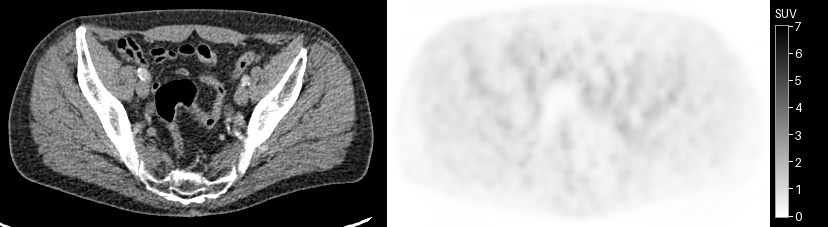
PET/CT with FDG, axial slice; left: CT; right: PET, darker meaning more uptake.
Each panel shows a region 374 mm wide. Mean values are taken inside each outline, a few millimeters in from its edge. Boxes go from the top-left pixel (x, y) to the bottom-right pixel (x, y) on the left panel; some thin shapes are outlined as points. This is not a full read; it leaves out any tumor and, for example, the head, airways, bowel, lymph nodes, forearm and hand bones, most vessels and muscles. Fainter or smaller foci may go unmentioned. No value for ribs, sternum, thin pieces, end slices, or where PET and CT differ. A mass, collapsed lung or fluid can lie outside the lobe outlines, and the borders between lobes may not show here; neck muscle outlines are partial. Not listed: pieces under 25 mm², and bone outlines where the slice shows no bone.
Pelvis.
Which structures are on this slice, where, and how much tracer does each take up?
| Structure | Location | Uptake |
|---|---|---|
| left external iliac artery | (241, 74) to (249, 84) | - |
| right external iliac artery | (138, 68) to (149, 80) | - |
| left external iliac vein | (235, 85) to (247, 104) | - |
| right iliac vein | (136, 81) to (147, 96) | - |
| left gluteus maximus | outline (335, 138) (343, 138) (346, 144) (343, 155) (335, 163) (289, 173) (243, 197) (230, 195) (235, 185) (278, 154) | mean SUV 0.5 |
| right gluteus maximus | outline (35, 125) (131, 174) (146, 195) (143, 198) (130, 197) (51, 166) (36, 143) | mean SUV 0.6 |
| left gluteus medius | outline (327, 53) (337, 59) (348, 82) (351, 94) (349, 123) (331, 137) (272, 149) (290, 127) (324, 98) (327, 90) (324, 54) | mean SUV 0.6 |
| right gluteus medius | outline (50, 50) (57, 51) (55, 80) (61, 98) (86, 125) (92, 137) (103, 142) (104, 146) (55, 132) (36, 120) (33, 88) (42, 57) | mean SUV 0.7 |
| left gluteus minimus | outline (313, 53) (323, 53) (320, 92) (294, 123) (281, 127) (282, 117) (292, 109) (307, 84) (309, 59) | mean SUV 0.7 |
| right gluteus minimus | outline (67, 41) (72, 41) (74, 47) (75, 80) (97, 114) (100, 129) (84, 120) (68, 100) (59, 80) (59, 53) | mean SUV 0.7 |
| left iliopsoas muscle | (248, 41) to (300, 98) | mean SUV 0.8 |
| right iliopsoas muscle | (88, 41) to (135, 98) | mean SUV 0.6 |
| left iliac bone | outline (301, 50) (306, 51) (306, 63) (297, 98) (268, 137) (254, 148) (242, 172) (239, 164) (253, 111) (279, 83) | mean SUV 1.1 |
| right iliac bone | outline (79, 27) (84, 28) (84, 41) (95, 73) (126, 113) (137, 154) (134, 169) (122, 160) (98, 113) (82, 92) (76, 49) (76, 30) | mean SUV 1.1 |
| sacrum | (138, 162) to (235, 203) | mean SUV 0.6 |